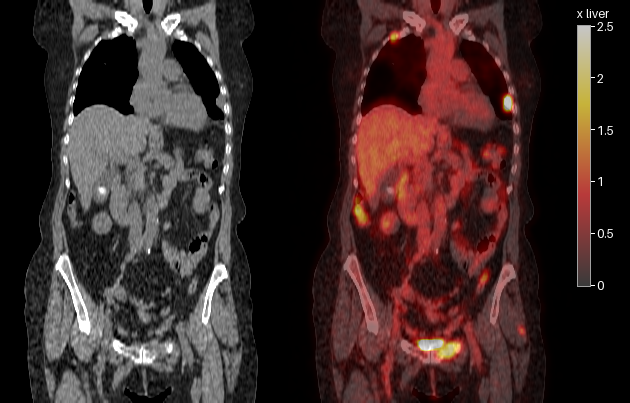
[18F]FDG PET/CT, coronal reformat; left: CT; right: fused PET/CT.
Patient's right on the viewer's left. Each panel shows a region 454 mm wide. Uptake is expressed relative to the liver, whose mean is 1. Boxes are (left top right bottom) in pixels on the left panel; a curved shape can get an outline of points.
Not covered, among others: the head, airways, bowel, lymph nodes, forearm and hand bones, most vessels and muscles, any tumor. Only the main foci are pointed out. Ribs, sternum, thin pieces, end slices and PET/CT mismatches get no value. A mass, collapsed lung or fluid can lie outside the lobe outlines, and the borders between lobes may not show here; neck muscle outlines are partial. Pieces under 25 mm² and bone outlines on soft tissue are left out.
The plane lies in the middle of the trunk.
[{"structure": "urinary bladder", "location": "(132 341 157 349)", "uptake": "peak above 2.5 times the liver's mean, the top of the scale"}, {"structure": "gallbladder", "location": "(92 169 115 202)", "uptake": "mean uptake 0.6 times the liver's"}, {"structure": "right kidney", "location": "(91 212 111 233)"}, {"structure": "liver", "location": "(69 106 158 208)", "uptake": "here 1.0 times the whole liver's mean"}, {"structure": "right middle lobe", "location": "(106 69 131 105) and (101 94 104 96)"}, {"structure": "left upper lobe", "location": "(174 41 218 105) and (212 112 222 118) and (206 103 210 115)", "uptake": "mean uptake 0.3 times the liver's"}, {"structure": "right upper lobe", "location": "(88 34 137 74)", "uptake": "mean uptake 0.3 times the liver's"}, {"structure": "pancreas", "location": "(123 169 143 199) and (146 150 174 168)", "uptake": "mean uptake 0.7 times the liver's"}, {"structure": "stomach", "location": "(149 131 163 149)", "uptake": "mean uptake 0.8 times the liver's"}, {"structure": "left thyroid lobe", "location": "(152 0 161 15)"}, {"structure": "right thyroid lobe", "location": "(134 0 143 15)"}, {"structure": "myocardium", "location": "outline 173,87 186,87 187,91 191,91 196,97 200,97 206,112 202,127 198,127 197,130 188,130 187,127 177,127 176,124 170,124 169,121 166,121 165,116 162,115 161,106 164,106 169,115 176,122 181,122 182,125 195,125 201,118 200,106 193,97 185,96 184,93 172,93"}, {"structure": "right atrium", "location": "(130 81 159 118)", "uptake": "mean uptake 0.7 times the liver's"}, {"structure": "left ventricle", "location": "(161 94 200 124)", "uptake": "mean uptake 0.6 times the liver's"}, {"structure": "aorta", "location": "(139 37 165 96) and (143 197 158 240)", "uptake": "mean uptake 0.8 times the liver's"}, {"structure": "left common iliac artery", "location": "(146 241 151 252)"}, {"structure": "left femoral artery", "location": "(187 344 192 358)"}, {"structure": "left external iliac or femoral artery", "location": "(179 322 184 330)"}, {"structure": "right iliac artery", "location": "outline 141,241 146,241 146,243 144,243 143,246 140,247 140,249 136,250 135,255 133,256 133,258 130,259 130,261 125,261 125,256 127,255 127,253 130,253 131,250 135,250 138,244 141,243"}, {"structure": "right external iliac artery", "location": "(105 309 109 318)"}, {"structure": "left external iliac or femoral vein", "location": "(176 325 187 355)"}, {"structure": "right external iliac or femoral vein", "location": "(105 319 111 336)"}, {"structure": "right common iliac vein", "location": "(131 244 134 249)"}, {"structure": "inferior vena cava", "location": "(129 200 141 243) and (142 116 148 121)", "uptake": "mean uptake 0.8 times the liver's"}, {"structure": "portal and splenic vein", "location": "(112 153 145 171) and (153 162 158 168)"}, {"structure": "pulmonary artery", "location": "(162 59 179 80)", "uptake": "mean uptake 0.8 times the liver's"}, {"structure": "left gluteus medius", "location": "(219 284 234 330)", "uptake": "mean uptake 0.2 times the liver's"}, {"structure": "right gluteus medius", "location": "(44 278 60 349)", "uptake": "mean uptake 0.3 times the liver's"}, {"structure": "left gluteus minimus", "location": "(212 291 222 333)", "uptake": "mean uptake 0.2 times the liver's"}, {"structure": "right gluteus minimus", "location": "(61 281 72 330)", "uptake": "mean uptake 0.3 times the liver's"}, {"structure": "left iliopsoas", "location": "(187 281 208 355)", "uptake": "mean uptake 0.3 times the liver's"}, {"structure": "right iliopsoas", "location": "outline 77,281 82,284 90,299 97,306 101,306 103,312 101,330 95,330 91,324 89,312 78,290 and (77 347 93 361)", "uptake": "mean uptake 0.3 times the liver's"}, {"structure": "left ilium", "location": "outline 216,266 224,266 226,277 219,280 214,287 208,321 204,324 202,321 204,303", "uptake": "mean uptake 0.4 times the liver's"}, {"structure": "left pubic body", "location": "(143 350 155 365)", "uptake": "mean uptake 1.0 times the liver's"}, {"structure": "left superior pubic ramus", "location": "(165 344 171 352)"}, {"structure": "right ilium and acetabulum", "location": "outline 60,256 68,256 74,283 87,312 90,333 84,333 79,327 70,287 61,272 57,271 56,266", "uptake": "mean uptake 0.5 times the liver's"}, {"structure": "right pubic bone", "location": "(113 341 141 361)", "uptake": "mean uptake 0.6 times the liver's"}, {"structure": "left clavicle", "location": "(162 16 179 33)", "uptake": "mean uptake 0.5 times the liver's"}, {"structure": "right clavicle", "location": "(116 12 136 30)"}, {"structure": "right ribs", "location": "(109 28 120 36) and (95 37 100 46) and (85 53 89 58) and (76 69 80 74) and (73 81 76 90) and (70 97 74 105) and (69 112 72 124) and (64 134 68 143) and (64 156 66 165) and (66 178 69 183)"}, {"structure": "left ribs", "location": "(195 44 200 49) and (207 59 211 65) and (215 72 219 77) and (221 87 224 93) and (225 106 228 115) and (225 125 230 133) and (226 144 230 152) and (223 166 227 171)"}]
There is a focus of increased uptake in the left lung field, in or next to the left upper lobe (peak above 2.5 times the liver's mean, the top of the scale), at (215 94 224 111). There is a focus of increased uptake in the chest, right of the midline, next to the right upper lobe and a right rib (peak uptake 1.8 times the liver's mean), at (102 34 108 40).